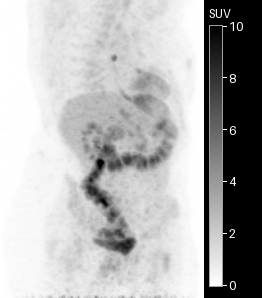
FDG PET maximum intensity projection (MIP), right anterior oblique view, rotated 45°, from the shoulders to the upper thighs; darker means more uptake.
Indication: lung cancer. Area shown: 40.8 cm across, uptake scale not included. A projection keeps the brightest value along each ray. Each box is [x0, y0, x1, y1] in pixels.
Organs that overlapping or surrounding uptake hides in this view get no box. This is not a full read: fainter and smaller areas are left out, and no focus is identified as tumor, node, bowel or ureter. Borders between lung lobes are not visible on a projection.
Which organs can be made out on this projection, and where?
The heart is at [105, 62, 172, 103], SUV up to 4.5 here. The left kidney is at [111, 99, 156, 159], SUV up to 5.0 here. Right kidney, [73, 117, 111, 171], SUV up to 8.7 here. Bladder, [93, 219, 138, 258], SUV up to 9.1 here.
There is a focus of increased uptake in the chest, right of the midline (SUV up to 5.4 here), at [110, 53, 117, 61].
Further areas of uptake project over the abdomen or pelvis at [96, 143, 168, 172], [81, 164, 121, 224] and [155, 123, 172, 138]; brightest of these: peak above the display maximum of SUV 10.